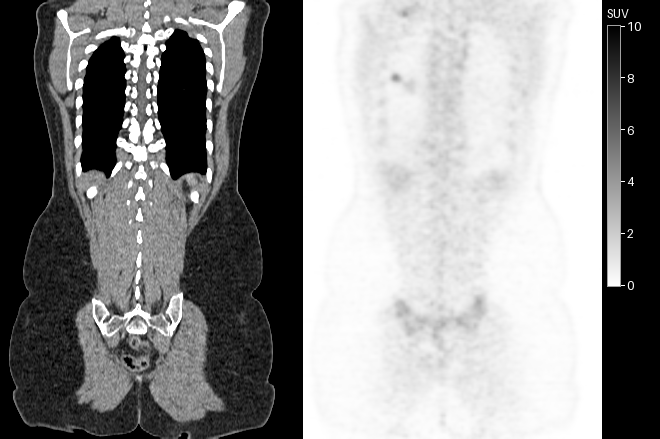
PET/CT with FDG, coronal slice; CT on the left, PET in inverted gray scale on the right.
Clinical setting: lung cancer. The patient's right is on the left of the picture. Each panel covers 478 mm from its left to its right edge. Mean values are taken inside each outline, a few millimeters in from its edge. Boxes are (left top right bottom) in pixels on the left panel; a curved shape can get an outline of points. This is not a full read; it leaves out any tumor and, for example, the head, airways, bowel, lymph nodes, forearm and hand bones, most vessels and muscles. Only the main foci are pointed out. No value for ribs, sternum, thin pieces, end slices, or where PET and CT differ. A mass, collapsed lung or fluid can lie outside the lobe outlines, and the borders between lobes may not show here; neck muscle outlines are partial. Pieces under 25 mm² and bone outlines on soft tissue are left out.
The plane lies in the back part of the trunk.
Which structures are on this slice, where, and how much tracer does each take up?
Lower lobe of the left lung, (157 56 206 177), mean SUV 0.6. The lower lobe of the right lung is at (80 64 124 172), mean SUV 0.7. Upper lobe of the left lung (162 30 204 70): mean SUV 0.6. Upper lobe of the right lung (86 38 123 70): mean SUV 0.5. Spleen at (186 173 195 188). Left paraspinal muscles, (142 169 181 310) and (149 0 169 29), mean SUV 1.0. The right paraspinal muscles are at (92 171 136 312) and (125 0 143 35), mean SUV 0.9. Left gluteus maximus (151 304 212 419): mean SUV 0.8. The right gluteus maximus is at (78 304 127 408), mean SUV 0.8. The left iliac bone is at (166 293 181 335), mean SUV 2.5. Right iliac bone, (92 298 108 331), mean SUV 2.5. Sacrum, (104 304 169 335), mean SUV 2.3. Left scapula outline 233,0 236,0 237,2 241,2 242,7 239,9 235,16 231,19 230,22 225,24 221,32 221,38 224,47 224,63 223,64 221,87 220,89 217,89 217,84 220,80 220,71 222,68 222,45 220,42 220,36 217,30 214,29 213,27 210,27 206,23 197,23 194,22 194,21 202,21 203,23 210,23 211,24 221,23 224,20 228,12 229,4: mean SUV 1.2. Right scapula, outline 59,9 66,11 66,22 71,32 81,32 85,28 89,28 89,31 77,35 70,43 68,68 68,76 71,83 70,89 67,87 67,53 70,36 57,16, mean SUV 1.3. Vertebrae (parts of 18 levels), (144 0 148 7) and (144 11 148 18) and (163 17 167 22) and (142 23 150 31) and (127 28 134 37) and (137 30 164 44) and (127 45 142 57) and (147 47 157 57) and (131 56 138 67) and (147 56 153 67) and (133 73 136 82) and (146 75 150 82) and (132 88 136 97) and (146 90 150 98) and (131 105 136 115) and (146 105 150 113) and (129 118 138 142) and (143 120 153 142) and (123 143 158 160) and (125 161 131 168) and (151 161 156 168) and (135 165 145 179) and (128 180 131 187) and (149 180 152 185) and (135 188 144 200) and (135 208 141 220) and (137 231 141 241) and (137 251 141 265) and (135 270 138 282) and (135 287 138 297), mean SUV 1.8. Right ribs: (96 28 126 38) and (121 43 128 52) and (85 45 94 53) and (124 56 130 63) and (78 60 86 70) and (124 69 130 78) and (76 79 81 89) and (125 86 130 95) and (76 98 81 108) and (124 101 130 110) and (76 116 80 128) and (123 120 128 128) and (74 137 80 147) and (117 137 124 147) and (112 161 120 175) and (76 163 80 175) and (87 188 94 198). The left ribs are at (175 19 186 23) and (165 28 172 35) and (198 36 206 42) and (160 45 164 52) and (204 49 211 57) and (155 58 159 67) and (206 64 212 74) and (153 71 158 82) and (207 81 213 91) and (151 81 156 95) and (206 99 211 112) and (152 101 156 112) and (207 120 211 132) and (154 120 159 128) and (156 139 164 149) and (206 143 212 153) and (160 163 167 173) and (207 169 211 181) and (192 191 197 202).
There is a focus of increased uptake in the right lung field, in or next to the lower lobe of the right lung (SUV up to 4.1 here), at (90 77 93 78).